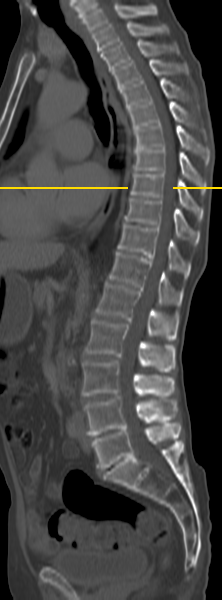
Sagittal CT along the spine; the yellow line, broken over the vertebra, marks the level of the next picture.
The line runs through the body of T9.
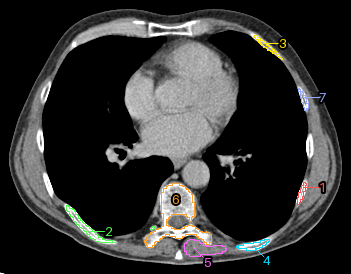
Axial CT, soft-tissue window.
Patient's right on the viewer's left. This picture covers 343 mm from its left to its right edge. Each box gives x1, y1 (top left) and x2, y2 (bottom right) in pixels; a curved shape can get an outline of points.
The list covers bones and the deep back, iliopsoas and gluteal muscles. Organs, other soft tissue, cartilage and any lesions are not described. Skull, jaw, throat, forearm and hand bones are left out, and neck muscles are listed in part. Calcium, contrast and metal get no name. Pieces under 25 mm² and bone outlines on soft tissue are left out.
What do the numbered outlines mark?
1: left 8th rib
2: right 9th rib
3: left 5th rib
4: left 9th rib
5: left deep back muscles
6: T9 vertebra
7: left 6th rib
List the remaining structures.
Part of T8: x1=176 y1=251 x2=180 y2=258
Left 7th rib: x1=306 y1=135 x2=312 y2=157
Right 6th rib: x1=41 y1=83 x2=49 y2=102
Right 7th rib: x1=38 y1=131 x2=43 y2=151
Right 8th rib: x1=44 y1=174 x2=52 y2=197
Sternum: x1=147 y1=22 x2=192 y2=35
Right deep back muscles: x1=135 y1=239 x2=174 y2=256